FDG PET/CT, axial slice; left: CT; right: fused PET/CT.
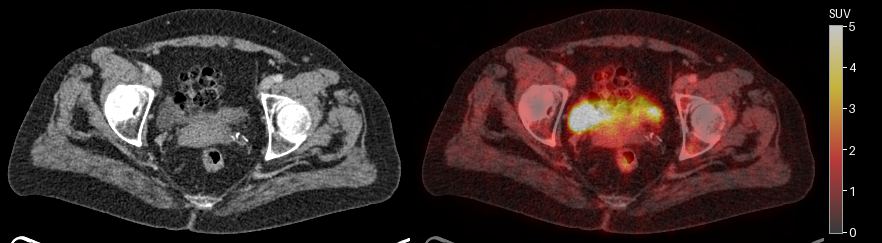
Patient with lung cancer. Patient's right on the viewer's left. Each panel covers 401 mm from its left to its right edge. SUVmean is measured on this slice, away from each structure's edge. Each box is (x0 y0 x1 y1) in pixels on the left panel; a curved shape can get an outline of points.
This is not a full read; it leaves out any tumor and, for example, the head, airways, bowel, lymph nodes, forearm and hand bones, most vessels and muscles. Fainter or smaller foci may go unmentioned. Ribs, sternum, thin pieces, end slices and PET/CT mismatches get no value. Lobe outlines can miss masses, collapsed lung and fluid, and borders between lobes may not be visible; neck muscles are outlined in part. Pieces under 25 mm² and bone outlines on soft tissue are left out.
Pelvis.
[{"structure": "urinary bladder", "location": "(218 106 247 122) and (158 106 175 124)", "uptake": "peak over SUV 5, where the scale ends"}, {"structure": "left external iliac or femoral artery", "location": "(274 73 282 82)"}, {"structure": "right external iliac or femoral artery", "location": "(143 64 150 72)"}, {"structure": "left external iliac or femoral vein", "location": "(260 76 274 89)"}, {"structure": "right external iliac or femoral vein", "location": "(149 69 160 85)"}, {"structure": "left gluteus maximus", "location": "outline 355,156 362,156 371,167 371,177 367,182 300,189 245,211 227,208 240,193 261,181 283,173 331,169", "uptake": "SUVmean about 0.6"}, {"structure": "right gluteus maximus", "location": "outline 52,135 78,149 137,170 170,193 170,205 144,202 86,172 43,165 38,162 37,149", "uptake": "SUVmean about 0.6"}, {"structure": "left gluteus medius", "location": "(323 123 354 162)", "uptake": "SUVmean about 0.6"}, {"structure": "right gluteus medius", "location": "(55 86 83 137)", "uptake": "SUVmean about 0.7"}, {"structure": "left gluteus minimus", "location": "(309 112 337 149)", "uptake": "SUVmean about 0.8"}, {"structure": "right gluteus minimus", "location": "(81 86 109 132)", "uptake": "SUVmean about 0.8"}, {"structure": "left iliopsoas", "location": "(278 73 331 97)", "uptake": "SUVmean about 0.8"}, {"structure": "right iliopsoas", "location": "(100 53 146 83)", "uptake": "SUVmean about 1.0"}, {"structure": "left ilium and acetabulum", "location": "(261 92 305 160)", "uptake": "SUVmean about 1.3"}, {"structure": "right ilium and acetabulum", "location": "(106 84 154 146)", "uptake": "SUVmean about 1.0"}, {"structure": "coccyx or lowest sacrum", "location": "(189 195 213 206)"}, {"structure": "left femur", "location": "(276 101 311 136)", "uptake": "SUVmean about 0.7"}]
On PET there is increased uptake at (155 103 197 130) and (234 107 244 115), in or next to the urinary bladder (brightest of these: peak over SUV 5, where the scale ends).